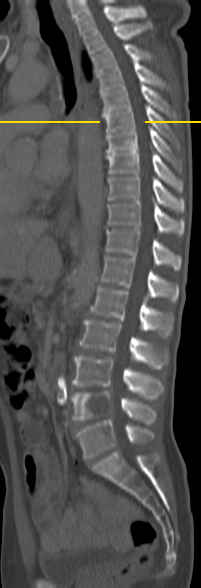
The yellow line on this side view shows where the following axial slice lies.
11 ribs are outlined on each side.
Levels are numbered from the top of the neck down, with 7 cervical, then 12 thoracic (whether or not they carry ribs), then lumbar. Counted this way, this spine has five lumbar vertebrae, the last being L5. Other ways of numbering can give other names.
The line crosses the T6 vertebral body.
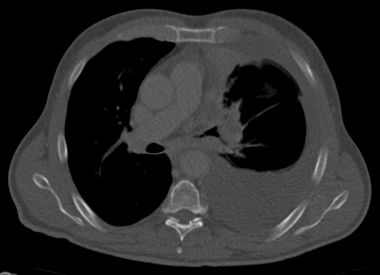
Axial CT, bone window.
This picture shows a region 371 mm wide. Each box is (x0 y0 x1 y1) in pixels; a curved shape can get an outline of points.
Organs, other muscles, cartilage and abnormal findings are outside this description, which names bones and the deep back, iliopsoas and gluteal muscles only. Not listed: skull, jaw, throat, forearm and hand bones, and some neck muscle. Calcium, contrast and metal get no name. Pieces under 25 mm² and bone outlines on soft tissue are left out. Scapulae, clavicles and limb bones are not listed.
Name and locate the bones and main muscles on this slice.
The T6 vertebra is at (167 180 199 213) and (164 220 202 239). Left 4th rib at (291 52 315 83). The left 5th rib is at (313 149 325 183). The left 6th rib is at outline 302,204 305,206 304,209 295,223 275,239 266,240 272,236 276,226. Left 7th rib at (203 206 207 214). Right 4th rib: (68 60 85 86). Right 5th rib at (59 135 67 163). Right 6th rib at outline 72,195 76,195 84,201 85,205 93,212 94,219 104,231 85,219 75,205. The right 7th rib is at (161 205 166 213). The sternum is at (174 27 216 41). Left deep back muscles at (186 230 224 254). Right deep back muscles at (140 227 176 249).